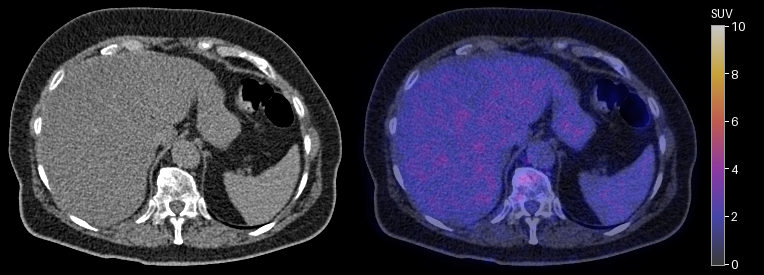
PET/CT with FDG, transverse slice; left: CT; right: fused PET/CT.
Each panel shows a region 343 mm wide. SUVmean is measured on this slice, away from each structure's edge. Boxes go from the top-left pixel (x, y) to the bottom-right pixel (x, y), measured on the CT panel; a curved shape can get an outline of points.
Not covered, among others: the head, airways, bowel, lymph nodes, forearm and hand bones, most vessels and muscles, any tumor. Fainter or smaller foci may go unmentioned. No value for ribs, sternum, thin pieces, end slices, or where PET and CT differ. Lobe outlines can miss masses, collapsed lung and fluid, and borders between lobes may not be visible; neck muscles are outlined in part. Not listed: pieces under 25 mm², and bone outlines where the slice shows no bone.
Abdominal level.
[{"structure": "liver", "location": "(40, 51) to (214, 223)", "uptake": "SUVmean 2.3"}, {"structure": "spleen", "location": "(224, 145) to (300, 224)", "uptake": "SUVmean 2.0"}, {"structure": "stomach", "location": "(195, 84) to (240, 147)", "uptake": "SUVmean 2.2"}, {"structure": "aorta", "location": "(171, 141) to (199, 167)", "uptake": "SUVmean 1.7"}, {"structure": "inferior vena cava", "location": "(151, 137) to (160, 150)"}, {"structure": "left deep back muscles", "location": "(183, 224) to (234, 246)", "uptake": "SUVmean 0.7"}, {"structure": "right deep back muscles", "location": "(117, 224) to (171, 244)", "uptake": "SUVmean 0.9"}, {"structure": "vertebrae (parts of two levels)", "location": "(152, 167) to (199, 224) and (171, 219) to (182, 243)", "uptake": "SUVmean 2.4"}, {"structure": "right ribs", "location": "(50, 70) to (63, 89) and (35, 117) to (40, 132) and (38, 165) to (48, 187) and (135, 200) to (155, 223) and (70, 216) to (96, 230)"}, {"structure": "left ribs", "location": "(255, 59) to (271, 73) and (294, 97) to (303, 113) and (304, 136) to (310, 152) and (297, 173) to (307, 196) and (198, 198) to (208, 217) and (251, 222) to (274, 233)"}]